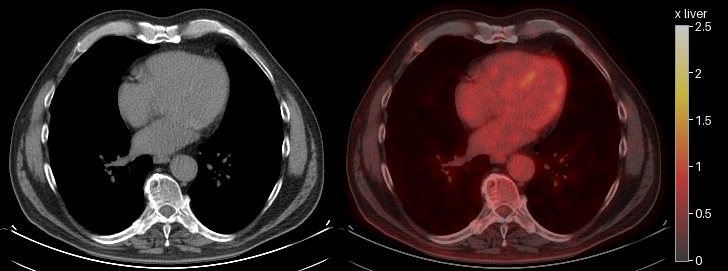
PET/CT with FDG, axial view; CT on the left, PET fused with CT on the right.
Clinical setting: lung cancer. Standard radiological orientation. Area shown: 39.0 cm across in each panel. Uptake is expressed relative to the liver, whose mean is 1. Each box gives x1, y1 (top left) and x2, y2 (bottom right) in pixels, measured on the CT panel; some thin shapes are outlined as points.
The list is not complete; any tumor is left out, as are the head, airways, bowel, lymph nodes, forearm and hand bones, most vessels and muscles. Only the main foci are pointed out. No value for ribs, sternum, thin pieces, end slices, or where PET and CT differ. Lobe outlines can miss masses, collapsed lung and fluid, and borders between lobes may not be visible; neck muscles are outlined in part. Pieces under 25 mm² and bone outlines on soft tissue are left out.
Thoracic level.
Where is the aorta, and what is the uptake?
At x1=169 y1=156 x2=198 y2=181; mean uptake 0.7 times the liver's.
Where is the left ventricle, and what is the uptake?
At x1=164 y1=71 x2=220 y2=123; mean uptake 0.7 times the liver's.
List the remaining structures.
Left ribs: x1=252 y1=54 x2=273 y2=82 and x1=281 y1=103 x2=288 y2=120 and x1=282 y1=139 x2=288 y2=156 and x1=264 y1=182 x2=281 y2=211 and outline 185,204 188,204 191,213 200,224 217,234 227,235 230,239 215,240 196,231 182,209
Right ribs: x1=45 y1=89 x2=53 y2=107 and x1=42 y1=125 x2=47 y2=143 and x1=45 y1=165 x2=55 y2=192 and outline 149,207 150,212 137,233 113,243 103,243 95,239 116,235 126,230
Left deep back muscles: x1=171 y1=227 x2=204 y2=246; mean uptake 0.2 times the liver's
Right atrium: x1=115 y1=78 x2=153 y2=126; mean uptake 0.7 times the liver's
Right lower lobe: x1=50 y1=135 x2=152 y2=233; mean uptake 0.2 times the liver's
Right middle lobe: x1=49 y1=38 x2=156 y2=156; mean uptake 0.2 times the liver's
Left atrium: x1=135 y1=114 x2=197 y2=154; mean uptake 0.7 times the liver's
Right ventricle: x1=138 y1=51 x2=204 y2=97; mean uptake 0.7 times the liver's
Left upper lobe: x1=208 y1=45 x2=280 y2=142; mean uptake 0.2 times the liver's
Vertebrae (parts of two levels): x1=141 y1=174 x2=193 y2=233 and x1=163 y1=224 x2=170 y2=237; mean uptake 0.6 times the liver's
Left lower lobe: x1=189 y1=117 x2=282 y2=233; mean uptake 0.2 times the liver's
Right deep back muscles: x1=133 y1=227 x2=162 y2=247; mean uptake 0.2 times the liver's
Sternum: x1=147 y1=27 x2=177 y2=43
Myocardium: outline 204,61 216,61 223,65 229,77 230,91 220,117 211,125 202,127 198,124 215,107 220,94 220,81 213,70 208,70 201,76 189,95 167,95; mean uptake 0.9 times the liver's